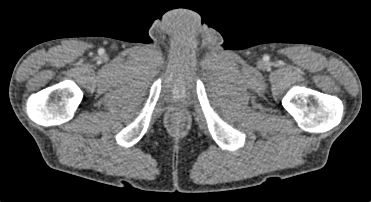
CT, axial slice, soft-tissue window.
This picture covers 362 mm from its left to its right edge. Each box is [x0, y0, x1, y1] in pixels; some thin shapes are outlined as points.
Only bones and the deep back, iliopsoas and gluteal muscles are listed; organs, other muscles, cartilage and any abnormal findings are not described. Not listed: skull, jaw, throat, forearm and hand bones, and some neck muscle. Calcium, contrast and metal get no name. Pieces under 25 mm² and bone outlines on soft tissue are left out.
Pelvis.
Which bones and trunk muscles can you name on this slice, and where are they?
Structures:
Left inferior pubic (ischiopubic) ramus and ischium: outline 198,80 203,83 213,112 244,134 243,144 237,149 222,149 214,141 196,90
Right inferior pubic (ischiopubic) ramus and ischium: outline 159,79 160,92 146,130 132,146 122,146 116,141 116,136 138,118 151,86
Left femur: [282, 86, 342, 132]
Right femur: [26, 80, 82, 126]
Left gluteus maximus: [193, 137, 314, 182]
Right gluteus maximus: [50, 131, 155, 176]
Left iliopsoas: [273, 66, 300, 87]
Right iliopsoas: [70, 63, 93, 82]